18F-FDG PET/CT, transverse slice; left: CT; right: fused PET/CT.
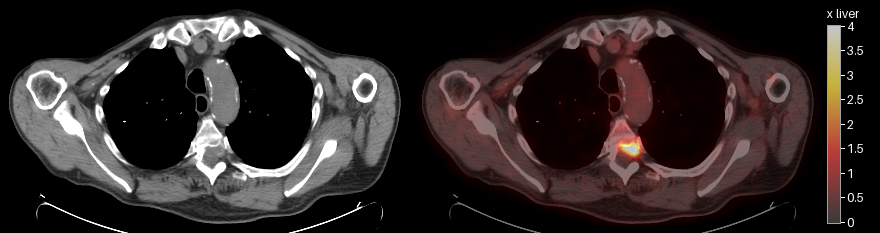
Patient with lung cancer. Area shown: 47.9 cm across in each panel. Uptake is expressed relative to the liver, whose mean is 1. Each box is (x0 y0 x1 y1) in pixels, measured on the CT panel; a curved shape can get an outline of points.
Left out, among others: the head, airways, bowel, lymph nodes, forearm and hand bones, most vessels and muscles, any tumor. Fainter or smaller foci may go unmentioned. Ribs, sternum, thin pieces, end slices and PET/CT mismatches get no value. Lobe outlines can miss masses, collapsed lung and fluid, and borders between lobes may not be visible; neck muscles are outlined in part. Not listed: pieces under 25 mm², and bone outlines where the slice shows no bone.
Thoracic level.
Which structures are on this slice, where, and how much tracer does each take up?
Left lower lobe at (249 162 275 167). Left upper lobe, (226 36 311 166), mean uptake 0.1 times the liver's. Right upper lobe, (104 49 197 168), mean uptake 0.1 times the liver's. The aorta is at (205 62 239 122), mean uptake 0.6 times the liver's. The left deep back muscles are at (217 170 245 192), mean uptake 0.3 times the liver's. Right deep back muscles (174 168 207 190): mean uptake 0.3 times the liver's. Left clavicle, (218 20 241 41), mean uptake 0.3 times the liver's. The right clavicle is at (165 23 190 43), mean uptake 0.4 times the liver's. Left humerus, (352 72 376 102), mean uptake 0.2 times the liver's. The right humerus is at (27 69 66 110), mean uptake 0.3 times the liver's. Left scapula: outline 328,139 336,140 333,152 322,158 306,180 295,191 287,195 285,190 306,176. Right scapula outline 66,100 91,151 112,172 124,179 129,191 98,163 80,137 66,131 54,118 53,112: mean uptake 0.3 times the liver's. Sternum: (206 18 223 32) and (185 20 199 34). Vertebrae (parts of three levels) (194 120 221 144) and outline 206,139 220,142 223,146 221,154 216,147 207,146 201,157 201,163 210,169 220,163 224,164 223,170 212,183 204,172 189,163 197,153 197,145 and (233 173 245 179): mean uptake 0.8 times the liver's away from the focus. The right ribs are at (150 36 164 49) and (115 63 127 73) and (100 86 108 96) and (96 106 103 122) and (105 135 127 164) and (186 142 195 155). Left ribs: (244 24 260 37) and (286 49 299 60) and (305 68 315 78) and (315 85 321 98) and (312 104 318 126) and (224 139 230 150) and outline 306,145 307,149 300,160 289,172 280,176 251,176 236,164 258,169 276,169 289,163.
Focal uptake at the edge of the spine, at (205 138 228 158): peak over 4 x liver, where the scale ends.